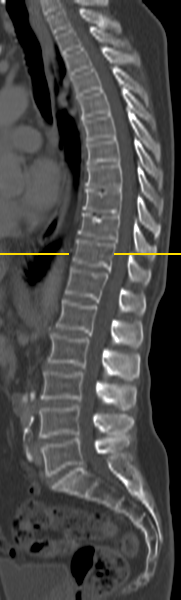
Sagittal CT along the spine; the yellow line, broken over the vertebra, marks the level of the next picture.
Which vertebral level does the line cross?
The line crosses the T11 vertebral body.
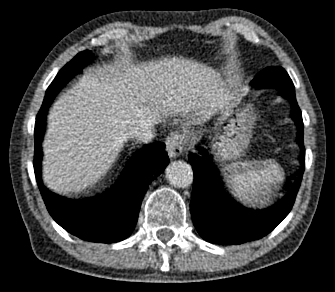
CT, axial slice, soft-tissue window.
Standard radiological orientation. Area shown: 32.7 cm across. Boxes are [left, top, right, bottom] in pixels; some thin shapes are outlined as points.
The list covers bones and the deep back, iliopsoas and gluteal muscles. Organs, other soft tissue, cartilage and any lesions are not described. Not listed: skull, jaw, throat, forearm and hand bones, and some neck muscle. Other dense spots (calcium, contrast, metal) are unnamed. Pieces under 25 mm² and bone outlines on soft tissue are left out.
[{"structure": "part of T10", "location": "[160, 250, 168, 270]"}, {"structure": "T11", "location": "[138, 188, 191, 250]"}, {"structure": "left rib 7", "location": "[287, 68, 299, 87]"}, {"structure": "left rib 8", "location": "[303, 111, 308, 126]"}, {"structure": "left rib 9", "location": "[306, 150, 311, 169]"}, {"structure": "left rib 10", "location": "[269, 213, 291, 238]"}, {"structure": "left rib 11", "location": "[185, 228, 222, 253]"}, {"structure": "right rib 7", "location": "[43, 68, 57, 89]"}, {"structure": "right rib 8", "location": "[29, 117, 34, 133]"}, {"structure": "right rib 9", "location": "[29, 162, 35, 186]"}, {"structure": "right rib 10", "location": "[53, 222, 72, 241]"}, {"structure": "right rib 11", "location": "[111, 229, 143, 248]"}, {"structure": "left paraspinal muscles", "location": "[170, 251, 228, 270]"}, {"structure": "right paraspinal muscles", "location": "[98, 250, 159, 267]"}]